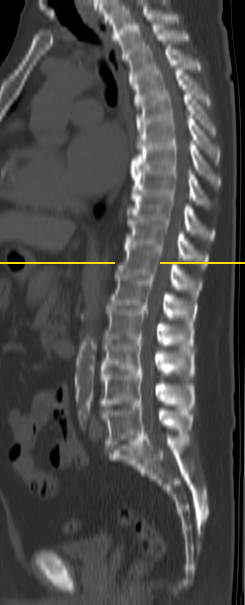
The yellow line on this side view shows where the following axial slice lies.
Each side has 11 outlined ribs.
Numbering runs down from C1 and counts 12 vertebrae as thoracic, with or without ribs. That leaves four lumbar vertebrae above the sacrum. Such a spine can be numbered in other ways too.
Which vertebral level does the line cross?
The slice is at T11.
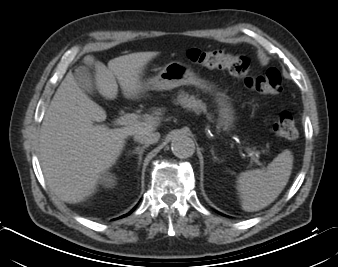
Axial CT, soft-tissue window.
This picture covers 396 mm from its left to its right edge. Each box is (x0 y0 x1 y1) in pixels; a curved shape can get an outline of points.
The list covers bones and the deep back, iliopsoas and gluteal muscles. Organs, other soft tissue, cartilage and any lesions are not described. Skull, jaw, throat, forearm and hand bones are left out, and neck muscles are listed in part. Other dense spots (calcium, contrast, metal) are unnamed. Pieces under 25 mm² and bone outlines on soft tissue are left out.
The part of T10 is at (168 221 173 235). The T11 vertebra is at (150 162 193 217). The left rib 7 is at (291 72 305 87). Left rib 8 at (305 118 311 137). The left rib 9 is at (288 173 304 197). Left rib 10: (234 218 259 228). The left rib 11 is at (188 191 209 214). The right rib 8 is at (35 100 43 120). Right rib 9 at (32 157 43 185). The right rib 10 is at (76 217 105 230). Right rib 11 at (135 193 150 214). Left paraspinal muscles: (176 214 230 240). Right paraspinal muscles: (111 214 165 240).